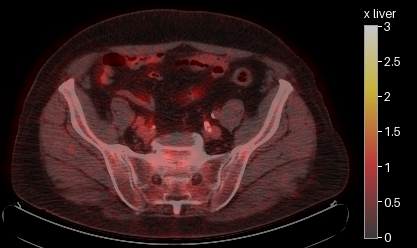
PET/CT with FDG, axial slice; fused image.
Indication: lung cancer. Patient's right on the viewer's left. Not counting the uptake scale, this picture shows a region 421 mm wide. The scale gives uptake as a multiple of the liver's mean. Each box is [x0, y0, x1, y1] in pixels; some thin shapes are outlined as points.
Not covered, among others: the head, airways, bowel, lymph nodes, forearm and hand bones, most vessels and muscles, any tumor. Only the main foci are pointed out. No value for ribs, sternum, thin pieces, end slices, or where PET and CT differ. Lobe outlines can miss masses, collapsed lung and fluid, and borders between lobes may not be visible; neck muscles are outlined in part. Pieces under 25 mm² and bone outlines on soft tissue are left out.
Pelvis.
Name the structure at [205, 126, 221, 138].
Left iliac vein.
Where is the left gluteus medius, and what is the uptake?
Outline 297,104 305,107 312,123 313,140 310,150 246,182 244,175 250,164 289,132 290,119; mean uptake 0.3 times the liver's.
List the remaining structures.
Left deep back muscles: [185, 207, 202, 216]
Left ilium: outline 280,80 288,82 292,90 283,103 275,131 249,154 231,198 223,206 212,210 214,195 219,190 221,172 228,163 232,150 248,142 263,128 277,96; mean uptake 0.5 times the liver's
Left gluteus minimus: outline 289,95 293,96 296,105 285,133 266,148 257,150 276,130
Right gluteus maximus: outline 46,159 74,170 93,183 120,206 123,216 118,219 109,217 97,208 67,196 48,174 45,168; mean uptake 0.3 times the liver's
Right iliac artery: [136, 117, 144, 124]
Left iliopsoas: [218, 87, 277, 144]; mean uptake 0.3 times the liver's
Right iliac vein: [136, 126, 148, 139]
Right ilium: outline 68,80 73,81 73,90 89,129 108,144 122,146 121,157 131,171 131,183 141,210 133,209 121,199 103,154 74,128 68,103 59,91 59,87; mean uptake 0.5 times the liver's
Right deep back muscles: [151, 205, 171, 216]
Sacrum: [122, 142, 229, 213]; mean uptake 0.6 times the liver's
Left gluteus maximus: [223, 163, 305, 218]; mean uptake 0.3 times the liver's
Right iliopsoas: [80, 95, 133, 143]; mean uptake 0.3 times the liver's
Right gluteus minimus: outline 58,99 63,101 72,125 93,147 94,152 73,139 65,130 56,112
Left iliac artery: [211, 111, 217, 118]
Right gluteus medius: outline 49,106 67,136 102,164 107,174 105,179 97,179 79,167 50,155 42,148 40,122 44,110; mean uptake 0.4 times the liver's